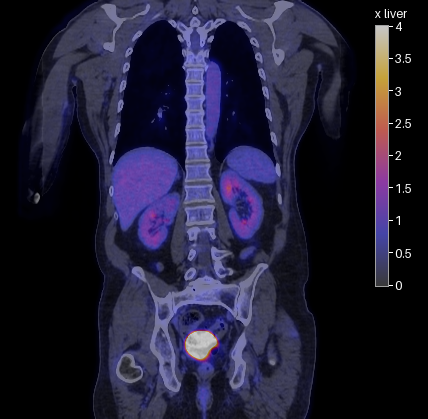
18F-FDG PET/CT, coronal slice; fused image.
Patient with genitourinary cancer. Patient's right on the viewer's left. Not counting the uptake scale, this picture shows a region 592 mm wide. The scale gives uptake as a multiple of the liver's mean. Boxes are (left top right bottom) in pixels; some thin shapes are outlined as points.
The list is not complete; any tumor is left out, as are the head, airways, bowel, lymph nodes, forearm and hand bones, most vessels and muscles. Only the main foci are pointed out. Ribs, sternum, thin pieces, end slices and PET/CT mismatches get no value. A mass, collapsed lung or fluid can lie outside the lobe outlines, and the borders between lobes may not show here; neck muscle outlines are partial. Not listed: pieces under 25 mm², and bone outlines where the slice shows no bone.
The plane lies in the back part of the trunk.
Right adrenal at (175 173 178 179). The left kidney is at (220 170 263 239), about 1.2 x liver. Right kidney (138 193 178 250): about 1.1 x liver. Liver (115 148 177 232): mean uptake on this slice 1.0 times the whole liver's mean. Lower lobe of the left lung (208 53 273 163): about 0.2 x liver. Lower lobe of the right lung, (114 66 184 167), about 0.2 x liver. The upper lobe of the left lung is at (211 23 253 59), about 0.2 x liver. Upper lobe of the right lung (127 22 182 84): about 0.2 x liver. The spleen is at (226 147 274 182), about 0.8 x liver. Aorta, (205 63 220 138), about 1.0 x liver. Left paraspinal muscles, (198 0 215 20), about 0.3 x liver. Right paraspinal muscles (171 0 190 21): about 0.3 x liver. Left gluteus maximus (249 312 299 418): about 0.2 x liver. Right gluteus maximus (118 385 139 418) and (113 338 114 342): about 0.2 x liver. Left gluteus medius, (255 272 276 351), about 0.2 x liver. Right gluteus medius, (113 277 147 355), about 0.2 x liver. Right gluteus minimus at outline 150,314 153,315 153,323 149,330 146,349 143,351 135,351 144,337 147,329 148,316. Left psoas muscle (214 192 231 244): about 0.2 x liver. The right psoas muscle is at (170 207 184 263), about 0.2 x liver. Right iliacus muscle, (147 275 168 295), about 0.2 x liver. The left iliac bone and ischium are at outline 262,262 263,264 266,264 267,267 266,269 264,269 261,272 259,279 255,283 253,298 251,302 251,317 250,321 244,331 244,334 246,338 246,343 242,350 242,358 243,361 245,362 243,383 241,386 238,386 236,389 232,389 231,385 229,384 229,382 231,381 235,371 235,362 232,358 232,350 236,345 238,338 244,332 244,328 245,327 243,322 237,318 238,314 237,310 238,308 238,296 241,293 241,283 243,281 247,280 251,276 253,272 255,271 257,265 261,264, about 0.4 x liver. Right iliac bone, acetabulum and ischium outline 134,267 138,267 143,271 144,277 156,296 164,299 170,293 172,297 170,300 172,302 172,317 168,319 166,324 166,332 174,353 173,370 179,382 178,392 168,389 159,371 159,362 150,351 149,344 152,330 155,326 156,305 148,287 132,273 131,271: about 0.4 x liver. The sacrum is at (173 283 240 315), about 0.5 x liver. The right femur is at (116 353 142 383), about 0.1 x liver. Left scapula, outline 280,0 290,1 291,5 288,8 286,8 278,16 278,18 276,20 272,22 272,30 274,34 274,41 273,42 274,47 275,48 280,48 283,51 282,61 277,65 273,58 273,34 267,23 265,21 254,21 252,18 251,20 249,20 248,18 245,18 241,14 239,9 242,10 245,15 247,16 250,15 252,18 260,18 261,16 267,16 268,18 270,18 275,9 276,1, about 0.3 x liver. Right scapula outline 103,4 114,4 115,12 120,18 143,12 148,6 145,14 138,14 133,20 132,18 131,20 125,18 119,25 119,28 114,32 114,49 112,52 105,49 103,45 104,42 112,40 115,23 109,18 103,8: about 0.3 x liver. Vertebrae (parts of 17 levels) (192 6 197 14) and (190 16 199 25) and (197 21 213 36) and (178 23 191 36) and (185 35 191 50) and (200 35 206 46) and (185 51 205 66) and (185 69 203 81) and (185 84 203 97) and (185 98 203 112) and (186 113 203 126) and (185 129 205 144) and (185 145 208 162) and (185 164 211 181) and (184 185 213 203) and (185 205 214 225) and (187 227 214 245) and (212 248 231 258) and (188 249 195 260) and (214 262 231 276) and (185 268 195 279) and (190 275 215 285): about 0.6 x liver. Right ribs at (152 13 161 18) and (169 21 176 27) and (132 31 140 40) and (178 35 183 40) and (126 48 131 56) and (182 48 185 55) and (123 63 128 72) and (120 81 125 91) and (118 101 122 112) and (115 123 119 137) and (109 151 114 163) and (109 188 112 195) and (115 212 117 219). The left ribs are at (214 19 224 27) and (238 22 250 31) and (208 37 213 41) and (251 38 259 47) and (205 50 207 56) and (255 53 261 62) and (258 69 265 80) and (262 86 267 99) and (266 108 271 121) and (271 132 276 144) and (276 164 280 176) and (278 195 281 204).
On PET there is increased uptake at (226 186 230 189), in or next to the left kidney (up to 2.2 x liver).
There is increased uptake at (185 331 218 359) (peak above the display maximum of 4 x liver).